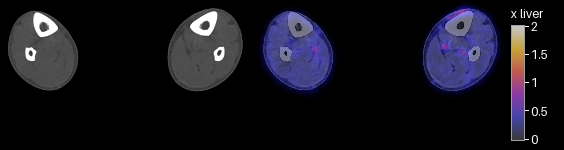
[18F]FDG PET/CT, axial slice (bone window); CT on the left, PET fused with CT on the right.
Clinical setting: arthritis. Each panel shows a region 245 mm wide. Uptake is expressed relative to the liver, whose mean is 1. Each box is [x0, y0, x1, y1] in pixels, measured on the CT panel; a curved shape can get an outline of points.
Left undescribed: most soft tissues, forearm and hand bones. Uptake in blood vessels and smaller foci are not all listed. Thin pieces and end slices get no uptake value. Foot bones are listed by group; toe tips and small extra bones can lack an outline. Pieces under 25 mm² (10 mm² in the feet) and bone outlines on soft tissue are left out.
Lower legs.
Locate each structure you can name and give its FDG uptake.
Outlined structures:
Left fibula: [214, 45, 225, 61]
Right fibula: [24, 47, 35, 61]
Left tibia: [190, 10, 218, 37]; mean uptake 0.1 times the liver's
Right tibia: [33, 12, 56, 37]; mean uptake 0.1 times the liver's